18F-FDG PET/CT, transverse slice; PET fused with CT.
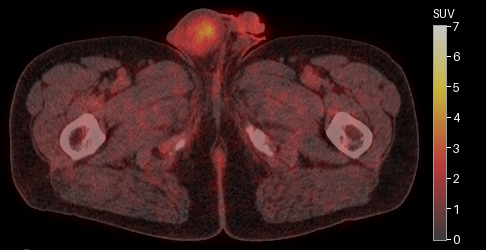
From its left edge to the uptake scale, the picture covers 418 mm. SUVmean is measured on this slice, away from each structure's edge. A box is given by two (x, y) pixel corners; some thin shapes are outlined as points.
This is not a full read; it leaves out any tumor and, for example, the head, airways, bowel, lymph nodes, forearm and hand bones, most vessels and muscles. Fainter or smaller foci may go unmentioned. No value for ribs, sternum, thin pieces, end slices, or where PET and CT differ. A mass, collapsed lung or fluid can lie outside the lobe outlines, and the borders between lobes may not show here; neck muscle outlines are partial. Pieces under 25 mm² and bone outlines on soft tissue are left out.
Pelvic level.
The left gluteus maximus is at (259, 166)-(374, 219), SUVmean about 0.7. Right gluteus maximus (57, 168)-(186, 219): SUVmean about 0.7. Left iliopsoas at (327, 94)-(340, 105). Left inferior pubic (ischiopubic) ramus and ischium: (247, 124)-(272, 154). The right ischium is at (174, 138)-(184, 148). The left femur is at (327, 112)-(371, 157), SUVmean about 1.0. Right femur (60, 113)-(104, 159): SUVmean about 1.0.